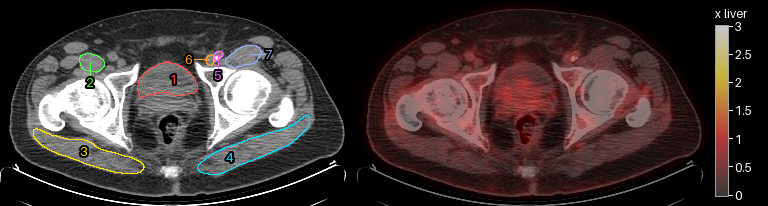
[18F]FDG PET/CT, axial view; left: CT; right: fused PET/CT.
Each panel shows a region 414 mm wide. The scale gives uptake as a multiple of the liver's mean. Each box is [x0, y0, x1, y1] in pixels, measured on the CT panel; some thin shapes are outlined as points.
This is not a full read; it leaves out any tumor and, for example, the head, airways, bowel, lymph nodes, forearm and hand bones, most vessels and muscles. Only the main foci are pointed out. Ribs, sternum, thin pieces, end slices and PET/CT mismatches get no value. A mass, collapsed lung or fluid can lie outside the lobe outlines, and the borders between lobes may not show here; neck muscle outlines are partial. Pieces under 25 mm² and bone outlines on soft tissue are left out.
The slice passes through the pelvis.
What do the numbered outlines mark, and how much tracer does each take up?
1: urinary bladder, peak uptake 1.1 times the liver's mean
2: right iliopsoas, mean uptake 0.4 times the liver's
3: right gluteus maximus, mean uptake 0.3 times the liver's
4: left gluteus maximus, mean uptake 0.2 times the liver's
5: left external iliac or femoral artery
6: left external iliac or femoral vein
7: left iliopsoas, mean uptake 0.3 times the liver's
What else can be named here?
Right femoral artery: [108, 52, 117, 60]
Right femoral vein: [117, 59, 125, 67]
Right gluteus medius: [35, 93, 39, 100]
Left hip bone around the acetabulum: outline 197,65 232,70 219,88 218,96 229,107 255,115 211,147 208,146 208,141 215,126 215,104 210,86 199,75; mean uptake 0.5 times the liver's
Right acetabulum, superior pubic ramus and ischium: outline 135,66 136,77 124,91 121,108 123,133 131,145 126,149 80,122 82,119 95,119 108,113 115,105 115,99 104,79 113,73 128,72; mean uptake 0.6 times the liver's
Coccyx or lowest sacrum: [161, 167, 178, 176]
Left femur: [224, 69, 271, 116] and [270, 98, 292, 126]; mean uptake 0.2 times the liver's
Right femur: [39, 78, 110, 130]; mean uptake 0.3 times the liver's